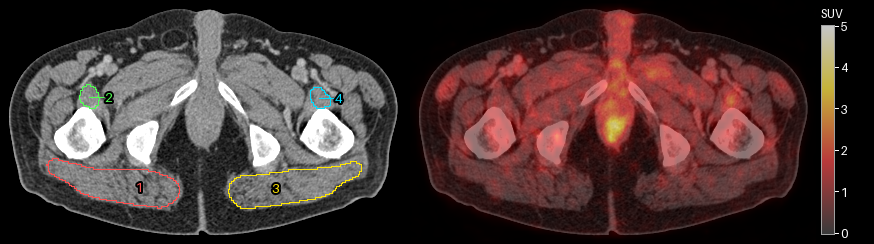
PET/CT with FDG, transverse slice; CT on the left, PET fused with CT on the right.
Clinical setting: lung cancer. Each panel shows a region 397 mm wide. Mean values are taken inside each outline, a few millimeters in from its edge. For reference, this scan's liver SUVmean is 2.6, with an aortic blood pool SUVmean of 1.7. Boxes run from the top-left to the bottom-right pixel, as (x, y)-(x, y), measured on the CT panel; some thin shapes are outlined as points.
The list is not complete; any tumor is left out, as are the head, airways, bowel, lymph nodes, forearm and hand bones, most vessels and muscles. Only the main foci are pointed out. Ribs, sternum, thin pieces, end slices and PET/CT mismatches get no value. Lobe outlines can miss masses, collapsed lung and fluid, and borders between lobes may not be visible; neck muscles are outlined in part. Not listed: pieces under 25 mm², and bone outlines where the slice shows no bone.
The slice passes through the pelvis.
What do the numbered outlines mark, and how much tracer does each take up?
1: right gluteus maximus, SUVmean 0.6
2: right iliopsoas, SUVmean 1.1
3: left gluteus maximus, SUVmean 0.6
4: left iliopsoas, SUVmean 2.0
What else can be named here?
Left ischium: (249, 123)-(279, 165); SUVmean 1.2
Left inferior pubic (ischiopubic) ramus and ischium: outline (218, 82) (225, 83) (231, 89) (239, 100) (248, 121) (224, 99) (218, 88)
Right ischium: (126, 122)-(157, 164); SUVmean 1.3
Right inferior pubic (ischiopubic) ramus: (171, 80)-(196, 105)
Left femur: (300, 108)-(353, 157); SUVmean 1.0
Right femur: (55, 107)-(105, 158); SUVmean 1.1